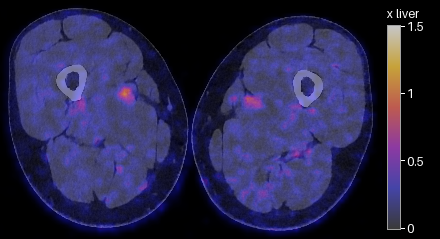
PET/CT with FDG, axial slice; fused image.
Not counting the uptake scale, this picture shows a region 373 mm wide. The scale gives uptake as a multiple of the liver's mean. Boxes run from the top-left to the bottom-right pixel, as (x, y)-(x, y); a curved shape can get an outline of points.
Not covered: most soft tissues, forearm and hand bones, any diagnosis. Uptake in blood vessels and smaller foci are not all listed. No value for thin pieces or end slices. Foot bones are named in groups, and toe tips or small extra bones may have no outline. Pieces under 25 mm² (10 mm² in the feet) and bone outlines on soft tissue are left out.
Thighs.
Structures:
- Left femur: (293, 68)-(323, 106); about 0.2 x liver
- Right femur: (55, 64)-(86, 100); about 0.2 x liver